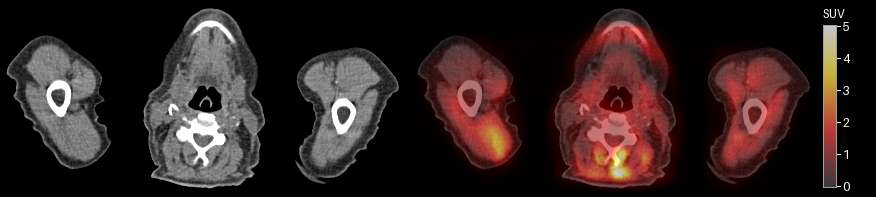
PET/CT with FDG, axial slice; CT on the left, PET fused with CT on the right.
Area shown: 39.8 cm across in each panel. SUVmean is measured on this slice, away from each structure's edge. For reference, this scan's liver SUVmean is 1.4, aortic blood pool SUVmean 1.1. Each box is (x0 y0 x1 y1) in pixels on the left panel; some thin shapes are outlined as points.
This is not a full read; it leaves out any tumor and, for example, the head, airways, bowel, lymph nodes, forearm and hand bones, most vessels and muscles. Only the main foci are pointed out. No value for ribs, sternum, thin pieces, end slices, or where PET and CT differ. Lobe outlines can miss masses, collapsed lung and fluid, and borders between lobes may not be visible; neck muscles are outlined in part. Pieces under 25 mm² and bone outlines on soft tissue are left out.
The slice passes through the middle of the neck.
[{"structure": "left humerus", "location": "(332 97 354 134)", "uptake": "SUVmean about 0.9"}, {"structure": "right humerus", "location": "(47 80 70 116)", "uptake": "SUVmean about 0.9"}, {"structure": "cervical vertebrae (parts of two levels)", "location": "(199 112 213 121) and outline 183,118 188,122 196,120 203,129 210,128 215,122 218,125 216,133 224,135 222,144 213,144 205,149 205,165 201,156 194,161 199,152 193,143 188,139 182,141 177,136 182,126 191,128"}]
A focus of increased uptake lies in the middle of the neck, near the midline, next to the spine, at (198 148 219 179); peak over SUV 5, where the scale ends. A focus of increased uptake lies in the right arm or shoulder, at (75 127 93 156); peak SUV 3.4 in this picture. A focus of increased uptake lies in the middle of the neck, right of the midline, beside the spine, at (183 152 192 164); peak SUV 2.9 in this picture. At the edge of a vertebra, degenerative change or muscle can take up FDG; infection, inflammation or a tumor can look the same.